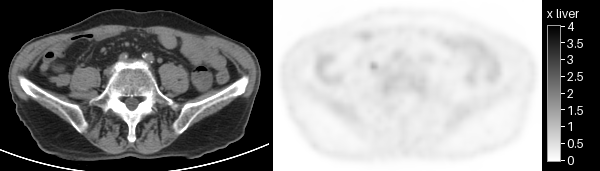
FDG PET/CT, axial view; left: CT; right: PET, darker meaning more uptake.
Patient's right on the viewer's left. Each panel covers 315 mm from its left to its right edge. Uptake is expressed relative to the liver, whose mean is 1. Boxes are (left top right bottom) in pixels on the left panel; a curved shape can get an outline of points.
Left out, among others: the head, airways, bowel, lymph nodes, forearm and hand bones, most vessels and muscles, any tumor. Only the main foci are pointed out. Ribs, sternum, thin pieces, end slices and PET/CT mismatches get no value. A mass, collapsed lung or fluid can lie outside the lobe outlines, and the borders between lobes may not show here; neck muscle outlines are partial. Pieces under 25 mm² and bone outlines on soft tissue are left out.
Level of the iliac crests.
[{"structure": "left common iliac artery", "location": "(142 53 153 62)"}, {"structure": "right common iliac artery", "location": "(119 52 127 60)"}, {"structure": "left common iliac vein", "location": "(128 59 136 62)"}, {"structure": "left deep back muscles", "location": "(138 119 172 151)", "uptake": "mean uptake 0.3 times the liver's"}, {"structure": "right deep back muscles", "location": "(87 116 126 151)", "uptake": "mean uptake 0.3 times the liver's"}, {"structure": "left gluteus medius", "location": "(198 103 223 119)"}, {"structure": "right gluteus medius", "location": "(40 100 64 118)"}, {"structure": "left psoas", "location": "(159 64 186 92)", "uptake": "mean uptake 0.2 times the liver's"}, {"structure": "left iliopsoas", "location": "(193 95 205 99)"}, {"structure": "right psoas", "location": "(70 68 99 97)", "uptake": "mean uptake 0.3 times the liver's"}, {"structure": "left ilium", "location": "outline 243,78 247,79 243,92 206,107 180,133 175,131 174,123 185,105 212,97", "uptake": "mean uptake 0.5 times the liver's"}, {"structure": "right ilium", "location": "outline 21,78 63,102 76,105 86,123 85,129 78,131 58,108 28,94 21,86", "uptake": "mean uptake 0.5 times the liver's"}, {"structure": "vertebra", "location": "outline 134,63 147,69 158,90 174,105 153,102 150,105 151,111 136,123 134,140 131,141 128,139 128,124 118,112 110,107 90,104 90,101 103,93 119,65", "uptake": "mean uptake 0.7 times the liver's"}]